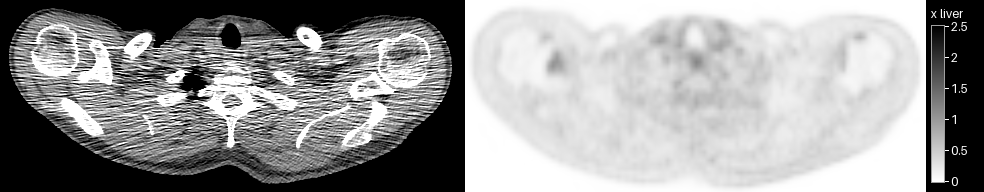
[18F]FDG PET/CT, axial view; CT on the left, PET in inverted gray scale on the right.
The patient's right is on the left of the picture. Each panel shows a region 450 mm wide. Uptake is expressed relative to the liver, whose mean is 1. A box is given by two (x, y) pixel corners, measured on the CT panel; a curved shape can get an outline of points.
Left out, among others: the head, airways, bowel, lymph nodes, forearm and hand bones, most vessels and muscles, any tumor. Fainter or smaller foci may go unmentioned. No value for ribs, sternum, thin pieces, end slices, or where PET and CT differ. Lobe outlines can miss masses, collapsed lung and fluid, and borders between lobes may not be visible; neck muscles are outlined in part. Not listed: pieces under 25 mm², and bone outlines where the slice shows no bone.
Lower neck and top of the chest.
[{"structure": "left thyroid lobe", "location": "(243, 42)-(251, 55)"}, {"structure": "right thyroid lobe", "location": "(206, 44)-(213, 51)"}, {"structure": "left deep back muscles", "location": "(238, 113)-(266, 144)", "uptake": "mean uptake 0.5 times the liver's"}, {"structure": "right deep back muscles", "location": "(192, 111)-(224, 141)", "uptake": "mean uptake 0.4 times the liver's"}, {"structure": "left clavicle", "location": "(297, 27)-(321, 51)", "uptake": "mean uptake 0.1 times the liver's"}, {"structure": "right clavicle", "location": "(124, 33)-(151, 61)", "uptake": "mean uptake 0.2 times the liver's"}, {"structure": "left humerus", "location": "(377, 33)-(429, 87)", "uptake": "mean uptake 0.1 times the liver's"}, {"structure": "right humerus", "location": "(31, 24)-(79, 76)", "uptake": "mean uptake 0.1 times the liver's"}, {"structure": "left scapula", "location": "(342, 71)-(394, 146) and (297, 126)-(308, 145) and (329, 108)-(347, 115)", "uptake": "mean uptake 0.3 times the liver's"}, {"structure": "right scapula", "location": "(72, 40)-(112, 85) and outline (61, 98) (81, 106) (102, 133) (88, 133) (70, 116) (49, 106)", "uptake": "mean uptake 0.4 times the liver's"}, {"structure": "vertebrae (parts of two levels)", "location": "(215, 65)-(251, 84) and outline (215, 87) (248, 88) (252, 98) (258, 99) (264, 107) (247, 110) (235, 120) (232, 146) (227, 144) (227, 119) (202, 104) (212, 98)", "uptake": "mean uptake 0.6 times the liver's"}, {"structure": "right ribs", "location": "(167, 71)-(188, 82) and (199, 86)-(211, 95) and (158, 93)-(188, 106)"}, {"structure": "left ribs", "location": "(273, 71)-(294, 84) and outline (251, 86) (278, 94) (285, 99) (294, 100) (295, 106) (291, 109) (281, 109) (268, 98) (254, 93)"}]